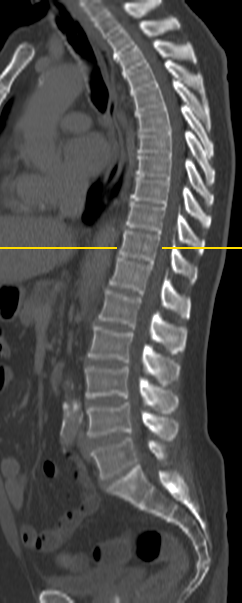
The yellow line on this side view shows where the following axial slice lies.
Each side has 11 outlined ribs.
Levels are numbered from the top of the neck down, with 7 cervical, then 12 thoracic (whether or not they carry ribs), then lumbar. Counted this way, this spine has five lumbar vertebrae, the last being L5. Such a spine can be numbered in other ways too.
The slice is at T11.
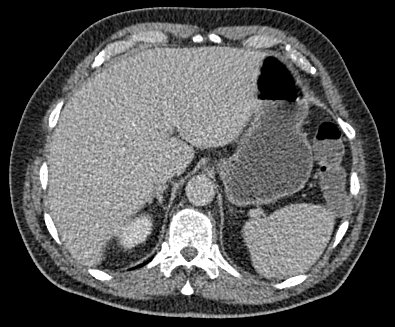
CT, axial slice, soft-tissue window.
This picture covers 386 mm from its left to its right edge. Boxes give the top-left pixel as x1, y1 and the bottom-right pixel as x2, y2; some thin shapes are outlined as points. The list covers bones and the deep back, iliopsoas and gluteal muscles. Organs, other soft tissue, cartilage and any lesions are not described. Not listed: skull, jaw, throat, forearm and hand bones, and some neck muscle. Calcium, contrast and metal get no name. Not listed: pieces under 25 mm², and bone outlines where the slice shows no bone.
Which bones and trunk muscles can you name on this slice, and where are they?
On this slice:
- Part of T10: x1=182 y1=282 x2=192 y2=295
- T11 vertebra: x1=161 y1=210 x2=218 y2=278
- Left 7th rib: x1=338 y1=119 x2=354 y2=136
- Left 8th rib: x1=352 y1=172 x2=359 y2=193
- Left 9th rib: x1=334 y1=222 x2=348 y2=245
- Left 10th rib: x1=277 y1=276 x2=305 y2=287
- Left 11th rib: x1=210 y1=246 x2=239 y2=276
- Right 7th rib: x1=49 y1=102 x2=62 y2=125
- Right 8th rib: x1=40 y1=162 x2=46 y2=187
- Right 9th rib: x1=44 y1=214 x2=59 y2=241
- Right 10th rib: x1=89 y1=269 x2=109 y2=279
- Right 11th rib: x1=147 y1=243 x2=168 y2=267
- Left deep back muscles: x1=193 y1=274 x2=263 y2=302
- Right deep back muscles: x1=118 y1=269 x2=182 y2=295